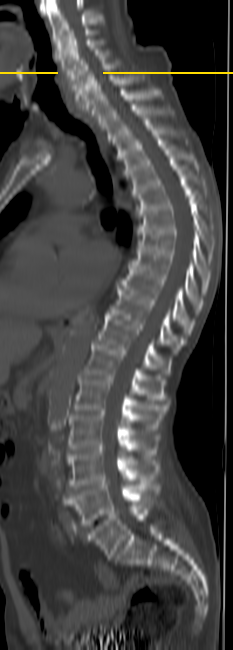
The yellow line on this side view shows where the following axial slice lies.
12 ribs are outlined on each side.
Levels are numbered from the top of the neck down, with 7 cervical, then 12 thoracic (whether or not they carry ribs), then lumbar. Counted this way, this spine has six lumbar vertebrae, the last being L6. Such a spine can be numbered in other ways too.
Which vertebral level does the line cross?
The line crosses the C5 vertebral body.
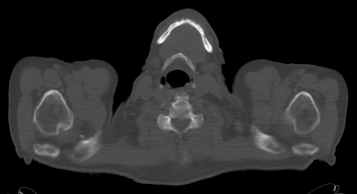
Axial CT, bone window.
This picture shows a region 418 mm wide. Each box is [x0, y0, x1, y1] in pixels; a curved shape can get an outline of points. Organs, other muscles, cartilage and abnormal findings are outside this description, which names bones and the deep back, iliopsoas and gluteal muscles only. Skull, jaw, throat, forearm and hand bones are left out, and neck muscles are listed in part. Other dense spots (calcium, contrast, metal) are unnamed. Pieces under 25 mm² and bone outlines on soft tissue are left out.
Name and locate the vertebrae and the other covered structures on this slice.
On this slice:
- C5 vertebra: [172, 94, 191, 112]
- Part of C6: [157, 110, 203, 133]
- Left clavicle: [254, 129, 282, 153]
- Right clavicle: [73, 134, 98, 158]
- Left humerus: [285, 91, 319, 134]
- Right humerus: [33, 88, 72, 135]
- Left scapula: [292, 141, 317, 153]
- Right scapula: [35, 142, 58, 156]
- Left deep back muscles (part): [187, 131, 206, 151]
- Right deep back muscles (part): [149, 132, 173, 154]